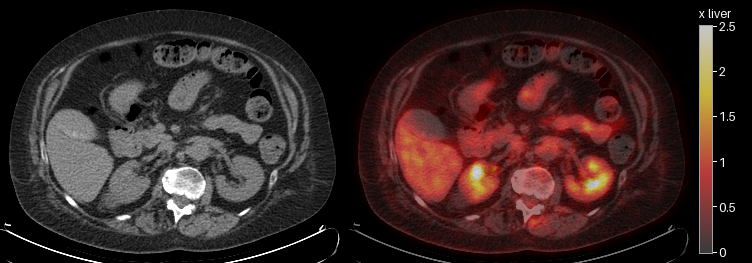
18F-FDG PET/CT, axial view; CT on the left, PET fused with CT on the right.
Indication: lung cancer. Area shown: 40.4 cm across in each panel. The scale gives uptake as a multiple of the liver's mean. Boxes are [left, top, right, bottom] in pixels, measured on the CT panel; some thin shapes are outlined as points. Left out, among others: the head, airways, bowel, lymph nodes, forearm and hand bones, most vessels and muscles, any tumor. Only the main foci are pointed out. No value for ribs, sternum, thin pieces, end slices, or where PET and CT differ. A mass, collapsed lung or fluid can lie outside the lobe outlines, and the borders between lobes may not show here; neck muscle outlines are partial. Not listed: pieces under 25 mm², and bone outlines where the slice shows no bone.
Abdomen.
The gallbladder is at [61, 111, 75, 118]. Left kidney [215, 156, 264, 201]: mean uptake 1.4 times the liver's. Right kidney, [105, 160, 149, 205], mean uptake 1.5 times the liver's. Liver [46, 110, 113, 201]: mean uptake on this slice 0.9 times the whole liver's mean. The pancreas is at [134, 127, 168, 146], mean uptake 0.7 times the liver's. The stomach is at [109, 83, 141, 113], mean uptake 0.6 times the liver's. Aorta [188, 141, 208, 160]: mean uptake 0.8 times the liver's. Inferior vena cava: [157, 140, 174, 150]. The left deep back muscles are at [180, 214, 232, 236], mean uptake 0.5 times the liver's. Right deep back muscles, [120, 211, 169, 232], mean uptake 0.3 times the liver's. Left psoas at [204, 182, 210, 202]. Right psoas at [153, 182, 161, 196]. The vertebrae (parts of two levels) are at [171, 167, 204, 197] and [168, 202, 190, 221]. The right ribs are at [41, 148, 46, 160] and [65, 195, 76, 206] and [117, 215, 129, 219]. The left rib is at [239, 209, 249, 215].
Increased uptake in or close to the left kidney lies at [238, 177, 255, 188]; peak above 2.5 times the liver's mean, the top of the scale. Increased uptake in or close to the right kidney lies at [123, 166, 132, 181]; peak above 2.5 times the liver's mean, the top of the scale.